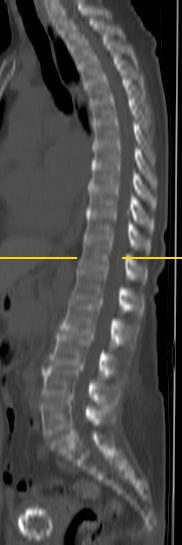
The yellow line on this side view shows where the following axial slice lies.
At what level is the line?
The line runs through the body of T12.
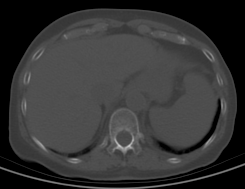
CT, axial slice, bone window.
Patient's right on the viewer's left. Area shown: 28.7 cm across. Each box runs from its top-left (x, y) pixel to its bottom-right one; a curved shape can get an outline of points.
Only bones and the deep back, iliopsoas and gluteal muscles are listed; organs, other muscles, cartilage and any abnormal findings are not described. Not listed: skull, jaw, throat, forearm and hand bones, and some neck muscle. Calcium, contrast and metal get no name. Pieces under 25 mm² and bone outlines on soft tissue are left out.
The T12 vertebra is at (107, 108) to (140, 154). Left 6th rib at (181, 38) to (187, 43). Left 7th rib at (203, 49) to (214, 61). The left 8th rib is at (216, 74) to (222, 84). The left 9th rib is at (221, 98) to (225, 113). Left 10th rib at (204, 134) to (215, 147). Left 11th rib at (168, 158) to (180, 162). Right 7th rib: (32, 49) to (43, 60). Right 8th rib at (23, 72) to (30, 84). Right 9th rib at (21, 99) to (25, 114). The right 10th rib is at (32, 136) to (45, 150). Right 11th rib at (67, 158) to (80, 162). Right 12th rib: (99, 140) to (106, 146). Left deep back muscles: (128, 153) to (165, 169). Right deep back muscles at (85, 153) to (120, 168).